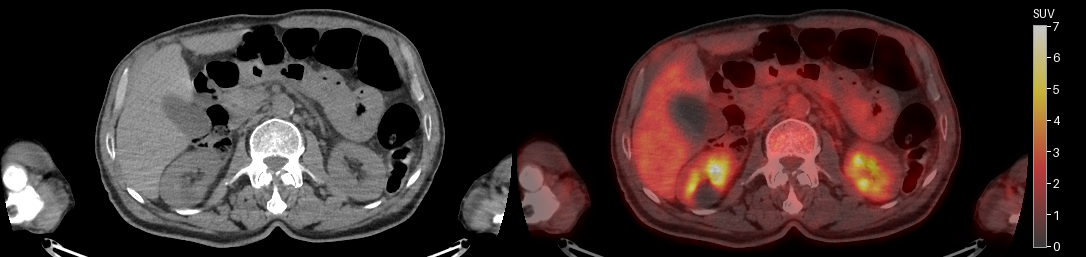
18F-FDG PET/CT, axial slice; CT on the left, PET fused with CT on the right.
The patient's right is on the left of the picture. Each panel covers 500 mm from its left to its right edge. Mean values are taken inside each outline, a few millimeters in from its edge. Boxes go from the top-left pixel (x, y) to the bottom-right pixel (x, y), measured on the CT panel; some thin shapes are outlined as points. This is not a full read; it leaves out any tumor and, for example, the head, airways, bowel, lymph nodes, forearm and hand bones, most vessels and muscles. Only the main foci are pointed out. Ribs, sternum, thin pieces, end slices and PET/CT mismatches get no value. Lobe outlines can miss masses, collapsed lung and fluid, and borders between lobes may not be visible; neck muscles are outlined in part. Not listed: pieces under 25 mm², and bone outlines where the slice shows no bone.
Abdominal level.
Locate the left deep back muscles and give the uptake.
At (286, 184) to (353, 227); SUVmean about 0.7.
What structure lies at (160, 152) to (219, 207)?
Right kidney, SUVmean about 2.9.
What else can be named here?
Right humerus: (36, 198) to (42, 212)
Right psoas: (232, 140) to (247, 169); SUVmean about 0.9
Gallbladder: (163, 95) to (208, 134); SUVmean about 0.7
Aorta: (272, 94) to (294, 116); SUVmean about 2.1
Pancreas: (226, 88) to (259, 107); SUVmean about 1.6
Left ribs: (424, 116) to (431, 138) and (407, 171) to (419, 185) and (366, 202) to (379, 208)
Stomach: (320, 83) to (380, 131); SUVmean about 2.0
Vertebrae (parts of two levels): (234, 118) to (302, 187) and (259, 172) to (270, 185) and (282, 173) to (293, 183) and (267, 188) to (285, 212); SUVmean about 2.2
Left psoas: (305, 134) to (321, 169); SUVmean about 0.8
Left kidney: (328, 143) to (385, 199); SUVmean about 2.9
Liver: (117, 45) to (191, 197) and (183, 31) to (242, 53); SUVmean about 2.2
Inferior vena cava: (232, 109) to (251, 125)
Right ribs: (106, 135) to (114, 158) and (128, 189) to (142, 202) and (177, 211) to (199, 214)
Right deep back muscles: (198, 188) to (265, 228); SUVmean about 0.7
On PET there is increased uptake at (337, 154) to (362, 176) and (341, 178) to (362, 191), in or next to the left kidney (brightest of these: peak SUV 6.3 in this picture). On PET there is increased uptake at (171, 173) to (182, 193) and (189, 158) to (211, 185), in or next to the right kidney (brightest of these: peak over SUV 7, where the scale ends).